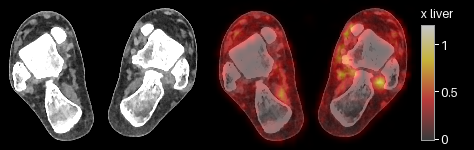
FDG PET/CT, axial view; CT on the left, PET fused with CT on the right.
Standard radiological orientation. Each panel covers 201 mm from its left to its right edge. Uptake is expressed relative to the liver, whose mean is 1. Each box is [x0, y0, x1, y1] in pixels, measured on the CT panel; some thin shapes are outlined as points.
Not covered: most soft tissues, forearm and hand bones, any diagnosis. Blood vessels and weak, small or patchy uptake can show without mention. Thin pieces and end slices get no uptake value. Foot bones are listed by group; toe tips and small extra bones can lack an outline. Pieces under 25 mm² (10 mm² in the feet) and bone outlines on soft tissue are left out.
The slice passes through the ankles or feet.
On this slice:
Left fibula: [170, 57, 188, 88]; mean uptake 0.1 times the liver's
Right fibula: [13, 60, 32, 90]; mean uptake 0.1 times the liver's
Left tibia: [140, 23, 155, 38]
Right tibia: [48, 26, 66, 45]
Left tarsal bones: [120, 29, 184, 125]; mean uptake 0.1 times the liver's
Right tarsal bones: [19, 33, 81, 131]; mean uptake 0.1 times the liver's